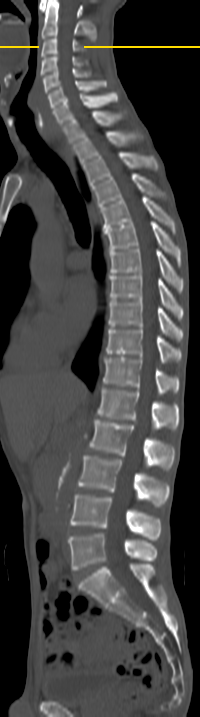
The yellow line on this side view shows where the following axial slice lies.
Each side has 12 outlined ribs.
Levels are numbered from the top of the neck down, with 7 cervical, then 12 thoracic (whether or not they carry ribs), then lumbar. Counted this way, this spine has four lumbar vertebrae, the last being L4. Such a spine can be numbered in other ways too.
The line crosses the C3 vertebral body.
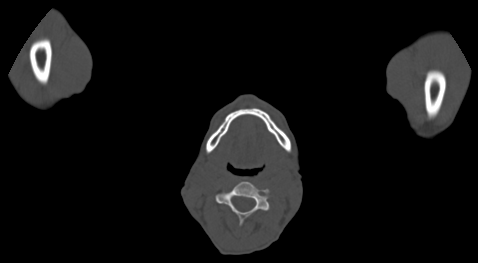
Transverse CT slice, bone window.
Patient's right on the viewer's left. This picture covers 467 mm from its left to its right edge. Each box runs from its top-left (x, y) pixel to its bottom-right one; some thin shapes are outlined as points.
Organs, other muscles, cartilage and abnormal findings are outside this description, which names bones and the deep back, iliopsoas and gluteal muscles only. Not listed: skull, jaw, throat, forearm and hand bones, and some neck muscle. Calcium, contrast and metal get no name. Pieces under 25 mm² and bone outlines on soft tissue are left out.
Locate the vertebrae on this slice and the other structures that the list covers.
On this slice:
C3 vertebra: outline (240, 182) (250, 182) (259, 190) (268, 190) (267, 194) (258, 192) (265, 196) (268, 209) (259, 207) (241, 224) (232, 207) (216, 200) (217, 195) (232, 192)
Left humerus: (424, 68) to (445, 119)
Right humerus: (30, 37) to (51, 85)